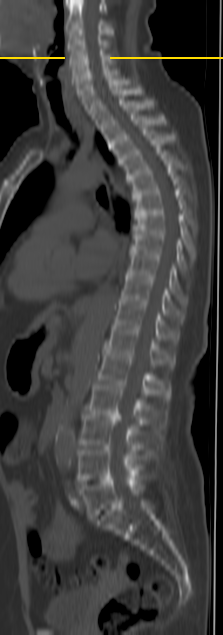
Sagittal CT along the spine; the yellow line, broken over the vertebra, marks the level of the next picture.
The line crosses the C4 vertebral body.
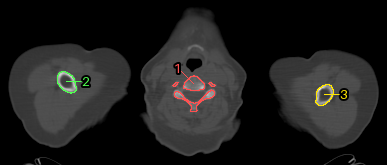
Transverse CT slice, bone window.
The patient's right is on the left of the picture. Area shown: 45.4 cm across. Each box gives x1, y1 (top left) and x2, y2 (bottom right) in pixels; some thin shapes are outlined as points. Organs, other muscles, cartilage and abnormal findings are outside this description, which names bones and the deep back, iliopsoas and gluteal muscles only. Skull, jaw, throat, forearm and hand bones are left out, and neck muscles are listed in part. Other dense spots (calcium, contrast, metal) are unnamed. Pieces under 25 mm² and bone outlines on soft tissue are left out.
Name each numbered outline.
1: C4 vertebra
2: right humerus
3: left humerus